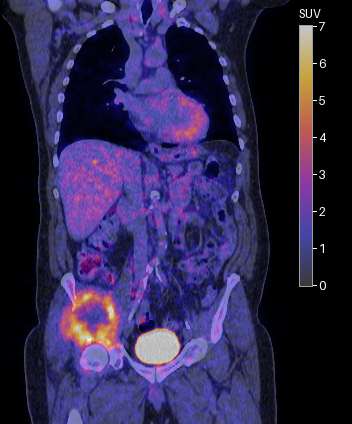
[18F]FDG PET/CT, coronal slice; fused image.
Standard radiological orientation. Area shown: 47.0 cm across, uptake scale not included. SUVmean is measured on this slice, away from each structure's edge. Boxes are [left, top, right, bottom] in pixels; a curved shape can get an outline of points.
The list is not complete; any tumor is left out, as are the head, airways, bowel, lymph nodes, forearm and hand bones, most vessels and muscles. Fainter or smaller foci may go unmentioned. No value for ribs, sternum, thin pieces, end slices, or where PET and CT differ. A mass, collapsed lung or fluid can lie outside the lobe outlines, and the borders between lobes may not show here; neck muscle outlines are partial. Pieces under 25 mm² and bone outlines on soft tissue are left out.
The plane lies in the middle of the trunk.
The urinary bladder is at [135, 332, 178, 365], peak over SUV 7, where the scale ends. The liver is at [58, 139, 128, 239], SUVmean about 2.3. Left lower lobe [204, 124, 239, 149] and [162, 144, 175, 147]: SUVmean about 0.2, well below the liver. Right lower lobe [57, 103, 144, 155]: SUVmean about 0.3, well below the liver. Right middle lobe, [73, 96, 126, 123], SUVmean about 0.5, well below the liver. The left upper lobe is at [165, 26, 234, 132], SUVmean about 0.4, well below the liver. Right upper lobe [63, 26, 128, 104]: SUVmean about 0.3, well below the liver. Pancreas [167, 165, 182, 177]: SUVmean about 1.8, below the liver. Stomach [157, 146, 205, 162]: SUVmean about 2.0, similar to the liver. Left thyroid lobe [150, 8, 159, 25]: SUVmean about 1.3, below the liver. Right thyroid lobe: [132, 9, 140, 22]. The myocardium is at outline 180,96 187,96 198,101 208,116 209,125 205,136 194,142 171,142 165,138 166,133 174,137 192,135 202,123 200,114 192,106 186,102 177,102 176,99, SUVmean about 2.5, similar to the liver. The left atrium is at [133, 94, 175, 132], SUVmean about 1.7, below the liver. Left ventricle, [166, 101, 201, 136], SUVmean about 2.4, similar to the liver. The aorta is at [149, 191, 166, 262] and [145, 47, 166, 67], SUVmean about 1.4, below the liver. Left common iliac artery: [155, 263, 167, 284]. Left iliac artery at [185, 319, 189, 327]. Right iliac artery, outline 148,263 156,264 146,276 144,292 136,309 129,318 132,302, SUVmean about 1.9, below the liver. The left external iliac or femoral vein is at [182, 326, 191, 339], SUVmean about 1.1, below the liver. The right common iliac vein is at [134, 268, 142, 284]. Right iliac vein, [124, 319, 132, 335], SUVmean about 1.0, below the liver. Inferior vena cava, [123, 152, 146, 267], SUVmean about 1.6, below the liver. The portal and splenic vein is at [167, 176, 172, 183]. Pulmonary artery [133, 68, 169, 93]: SUVmean about 1.4, below the liver. The left gluteus medius is at [234, 289, 250, 337], SUVmean about 1.1. Right gluteus medius [45, 291, 65, 359]: SUVmean about 1.2. Left gluteus minimus [224, 296, 237, 342]: SUVmean about 0.9. Right gluteus minimus at [63, 295, 70, 310]. Left iliopsoas, outline 223,287 222,301 211,319 208,333 206,335 195,335 192,331 190,320 192,313 207,310 217,299 and [207, 355, 228, 380], SUVmean about 1.1. Right iliopsoas, outline 124,268 127,268 130,274 130,305 116,339 119,315 115,310 112,296 94,288 77,290 77,285 80,283 88,287 114,289 and [81, 373, 94, 391], SUVmean about 1.2. Left hip bone, outline 193,338 203,338 206,341 203,357 189,365 182,363 171,370 160,382 157,382 157,368 173,360 183,350 185,343, SUVmean about 1.6. Left ilium outline 232,272 238,276 238,280 231,287 227,296 225,312 220,325 222,331 219,334 219,339 214,342 210,339 212,321 218,306 223,301 227,278: SUVmean about 2.0. The right acetabulum and pubic bone are at outline 88,338 97,338 105,343 121,343 123,350 132,362 136,362 145,368 153,368 153,382 149,382 140,374 128,359 118,369 112,367 110,355 105,354 100,348 89,348 86,342, SUVmean about 1.9 away from the focus. The right ilium is at [61, 272, 76, 309], SUVmean about 1.9. Left clavicle, [170, 0, 184, 16], SUVmean about 1.3. The right clavicle is at [101, 2, 113, 12], SUVmean about 1.1. The right femur is at [80, 343, 107, 370] and [67, 407, 81, 423], SUVmean about 1.3. Right humerus at [47, 0, 60, 10]. Right ribs: [102, 21, 111, 27] and [87, 30, 95, 37] and [73, 45, 80, 52] and [66, 60, 73, 67] and [63, 77, 69, 85] and [58, 94, 62, 102] and [57, 111, 61, 121] and [54, 131, 58, 143] and [53, 156, 57, 166] and [53, 189, 57, 196]. The left ribs are at [176, 19, 189, 27] and [194, 28, 202, 33] and [208, 41, 215, 48] and [218, 56, 225, 65] and [223, 75, 228, 83] and [229, 96, 234, 104] and [234, 116, 239, 127] and [238, 139, 242, 149] and [237, 163, 240, 173] and [232, 191, 237, 198].
A focus of increased uptake lies in the right hip bone around the acetabulum, at [114, 345, 118, 346]; peak SUV 4.3 in this picture.
Further areas of uptake in the abdomen or pelvis: [65, 296, 117, 348], [73, 293, 100, 309] and [62, 321, 63, 324]; highest among them: peak over SUV 7, where the scale ends.